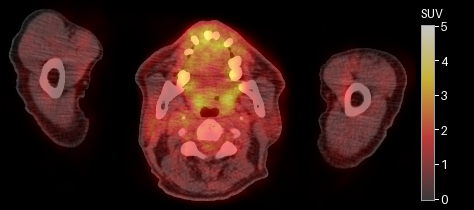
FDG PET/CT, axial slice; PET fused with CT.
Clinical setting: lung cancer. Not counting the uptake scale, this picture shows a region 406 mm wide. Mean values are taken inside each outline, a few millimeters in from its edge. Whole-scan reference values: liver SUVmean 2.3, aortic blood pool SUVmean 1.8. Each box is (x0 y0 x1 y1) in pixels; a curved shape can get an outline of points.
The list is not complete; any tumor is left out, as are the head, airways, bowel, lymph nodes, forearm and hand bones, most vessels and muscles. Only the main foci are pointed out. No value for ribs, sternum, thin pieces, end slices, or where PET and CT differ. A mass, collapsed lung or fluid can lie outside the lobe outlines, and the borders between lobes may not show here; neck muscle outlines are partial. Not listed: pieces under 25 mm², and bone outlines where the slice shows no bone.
Level of the upper cervical spine.
Anatomy and uptake:
- Left humerus: (345 82 370 116); mean SUV 0.8
- Right humerus: (40 57 64 98); mean SUV 0.7
- Cervical vertebrae (parts of two levels): (197 119 222 140) and (179 128 184 135) and (231 128 239 138) and (186 142 205 158) and (216 142 235 158) and (182 142 190 153); mean SUV 1.9
Focal uptake at the level of the upper neck, over 4 cm in front of the spine, near the midline, at (190 29 228 49): SUV up to 3.7 here. Focal uptake at the level of the upper neck, over 4 cm in front of the spine, at (229 69 235 78): SUV up to 3.6 here.